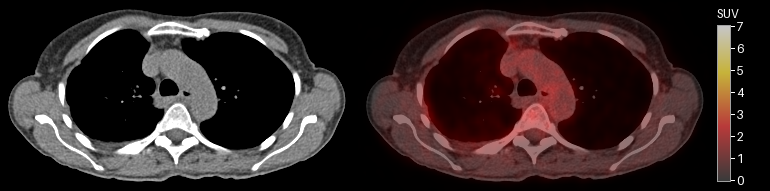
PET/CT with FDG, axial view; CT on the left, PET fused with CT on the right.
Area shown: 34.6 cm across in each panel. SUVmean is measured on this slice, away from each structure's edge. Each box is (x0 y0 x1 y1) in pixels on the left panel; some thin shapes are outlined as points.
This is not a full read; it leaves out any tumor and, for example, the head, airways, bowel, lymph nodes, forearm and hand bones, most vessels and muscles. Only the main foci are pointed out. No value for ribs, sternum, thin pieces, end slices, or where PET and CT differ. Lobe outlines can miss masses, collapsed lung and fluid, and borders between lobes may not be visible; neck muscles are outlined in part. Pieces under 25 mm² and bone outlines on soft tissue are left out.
Chest.
Left lower lobe (200 122 279 147): SUVmean 0.4. The left upper lobe is at (183 33 293 125), SUVmean 0.4. The right upper lobe is at (66 31 162 142), SUVmean 0.7. Aorta (162 53 216 119): SUVmean 1.5. Left deep back muscles (182 148 215 169): SUVmean 0.8. The right deep back muscles are at (139 150 170 169), SUVmean 0.9. Left scapula at outline 308,115 314,115 315,121 307,123 293,143 266,158 256,169 252,168 269,154 291,142 298,134 303,118. The right scapula is at outline 42,114 52,120 64,142 84,153 102,169 95,168 85,156 61,142 49,123 38,121 36,116. Sternum: (147 22 199 37). Vertebrae (parts of two levels) (160 103 193 132) and (157 136 170 142) and (182 137 193 142) and (156 139 196 162): SUVmean 1.9. Right ribs at (86 29 116 53) and (59 85 64 104) and (63 116 70 127) and outline 158,125 161,127 161,131 153,140 135,153 122,152 125,146 148,137 and (77 134 93 149). Left ribs: (200 29 208 36) and (242 31 266 45) and (293 74 299 95) and (283 113 292 128) and (193 128 218 148) and (260 137 273 149).